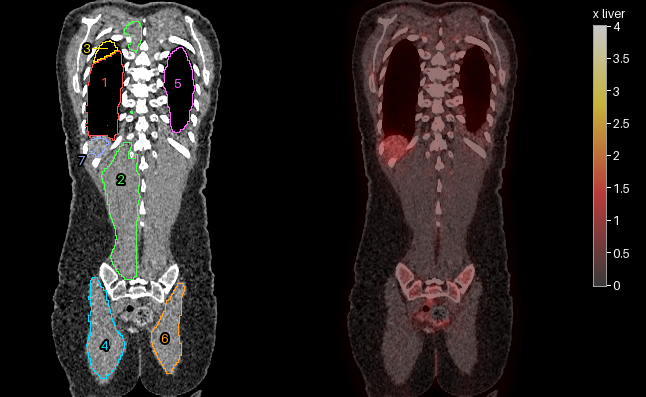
[18F]FDG PET/CT, coronal reformat; left: CT; right: fused PET/CT.
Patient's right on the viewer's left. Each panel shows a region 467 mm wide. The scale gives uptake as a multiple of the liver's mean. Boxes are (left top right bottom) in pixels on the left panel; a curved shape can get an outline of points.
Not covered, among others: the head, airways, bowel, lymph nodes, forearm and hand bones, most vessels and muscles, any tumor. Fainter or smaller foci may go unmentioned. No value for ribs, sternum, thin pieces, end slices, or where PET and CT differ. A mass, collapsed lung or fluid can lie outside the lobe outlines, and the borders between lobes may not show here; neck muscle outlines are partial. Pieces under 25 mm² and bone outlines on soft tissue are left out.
The plane lies in the back part of the trunk.
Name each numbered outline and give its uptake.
1: right lower lobe, mean uptake 0.3 times the liver's
2: right deep back muscles, mean uptake 0.2 times the liver's
3: right upper lobe
4: right gluteus maximus, mean uptake 0.2 times the liver's
5: left lower lobe, mean uptake 0.3 times the liver's
6: left gluteus maximus, mean uptake 0.2 times the liver's
7: liver
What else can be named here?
Left deep back muscles: (141 138 182 279) and (147 21 162 53) and (153 125 164 132); mean uptake 0.2 times the liver's
Left ilium: (159 264 178 292); mean uptake 0.7 times the liver's
Right ilium: (100 262 117 289); mean uptake 0.6 times the liver's
Sacrum: (110 277 162 302); mean uptake 0.6 times the liver's
Left scapula: outline 187,18 189,18 191,21 193,34 195,35 200,45 203,56 203,63 199,52 198,44 194,40 193,35 191,33 190,25 187,21 and (202 66 208 84)
Right scapula: outline 98,16 98,18 97,19 97,20 90,26 90,27 89,28 89,30 88,31 88,33 87,34 87,36 86,37 86,39 83,42 83,44 82,44 81,45 81,47 80,48 80,50 79,51 79,55 78,56 78,68 77,69 77,71 76,72 76,78 77,79 77,81 78,82 78,88 79,89 79,90 78,91 76,91 75,90 74,90 74,88 73,87 73,76 77,71 77,54 78,53 78,51 79,50 79,47 80,46 80,44 81,43 81,42 84,40 85,35 87,33 87,25 86,24 85,24 85,23 82,20 82,19 83,19 84,18 85,18 86,19 94,19 95,18 97,18 98,17
Vertebrae (parts of 12 levels): (143 28 145 34) and (126 37 130 41) and (139 41 147 49) and (126 51 150 65) and (154 53 161 59) and (127 67 158 80) and (127 82 157 96) and (123 100 147 112) and (149 100 158 106) and (149 114 157 121) and (126 116 132 121) and (135 116 148 129) and (151 132 156 137) and (127 133 133 138) and (134 133 150 150) and (152 151 156 157) and (130 152 133 157) and (139 157 147 169) and (141 179 145 191) and (139 201 144 213) and (140 223 143 225)
Right ribs: (96 28 110 39) and (112 35 122 40) and (87 48 94 61) and (122 48 128 56) and (124 63 128 71) and (83 69 89 80) and (124 78 128 85) and (82 85 86 96) and (122 92 127 104) and (82 103 84 113) and (119 113 125 119) and (81 120 85 134) and (112 136 120 147) and (83 142 86 154) and (92 158 98 167)
Left ribs: outline 170,37 176,37 182,41 187,42 193,48 193,52 183,44 169,40 and (160 51 168 58) and (194 64 198 75) and (157 64 162 72) and (156 79 161 87) and (196 85 199 94) and (157 95 165 104) and (194 101 197 110) and (191 114 195 125) and (160 116 167 122) and (189 132 193 141) and outline 168,138 172,139 177,144 185,148 189,156 186,157 181,151 177,150 172,144 170,144